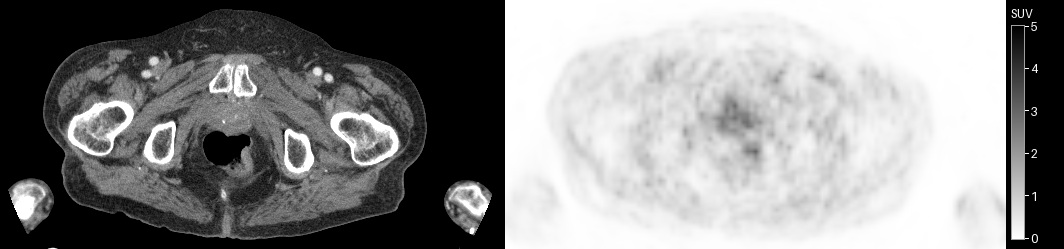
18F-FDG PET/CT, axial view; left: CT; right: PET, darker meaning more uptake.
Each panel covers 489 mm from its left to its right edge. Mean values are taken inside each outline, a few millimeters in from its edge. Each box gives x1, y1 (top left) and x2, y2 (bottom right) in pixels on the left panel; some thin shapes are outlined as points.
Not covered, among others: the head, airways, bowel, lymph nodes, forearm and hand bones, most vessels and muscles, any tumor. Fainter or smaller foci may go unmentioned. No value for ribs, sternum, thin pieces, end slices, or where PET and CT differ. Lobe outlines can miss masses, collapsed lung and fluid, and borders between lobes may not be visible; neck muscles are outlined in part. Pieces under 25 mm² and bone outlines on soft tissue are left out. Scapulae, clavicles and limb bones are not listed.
The slice passes through the pelvis.
[{"structure": "left gluteus maximus", "location": "x1=246 y1=172 x2=375 y2=223", "uptake": "SUVmean 0.7"}, {"structure": "right gluteus maximus", "location": "x1=84 y1=159 x2=206 y2=220", "uptake": "SUVmean 0.7"}, {"structure": "left iliopsoas", "location": "x1=338 y1=86 x2=359 y2=106", "uptake": "SUVmean 0.8"}, {"structure": "right iliopsoas", "location": "x1=112 y1=76 x2=134 y2=97", "uptake": "SUVmean 0.6"}, {"structure": "left hip bone", "location": "x1=284 y1=129 x2=312 y2=174 and x1=233 y1=64 x2=255 y2=97", "uptake": "SUVmean 0.5"}, {"structure": "right hip bone", "location": "x1=144 y1=121 x2=175 y2=163 and x1=209 y1=64 x2=232 y2=92", "uptake": "SUVmean 0.5"}]